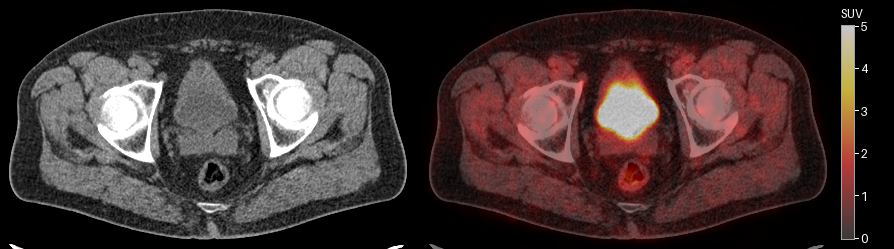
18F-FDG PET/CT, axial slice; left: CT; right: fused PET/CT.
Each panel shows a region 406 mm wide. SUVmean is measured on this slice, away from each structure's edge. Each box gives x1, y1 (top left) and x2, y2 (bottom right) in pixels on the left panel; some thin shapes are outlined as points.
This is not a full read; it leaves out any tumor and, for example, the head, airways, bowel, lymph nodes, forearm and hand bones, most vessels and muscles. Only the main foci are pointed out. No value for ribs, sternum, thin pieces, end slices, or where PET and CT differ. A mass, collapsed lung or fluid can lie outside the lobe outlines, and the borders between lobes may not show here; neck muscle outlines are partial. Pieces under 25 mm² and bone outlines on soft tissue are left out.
The slice passes through the pelvis.
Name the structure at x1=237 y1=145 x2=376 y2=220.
Left gluteus maximus, SUVmean 0.7.
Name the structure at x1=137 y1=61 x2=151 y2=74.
Right external iliac or femoral vein.
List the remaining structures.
Left femur: x1=276 y1=86 x2=315 y2=121; SUVmean 0.7
Right gluteus maximus: x1=45 y1=159 x2=181 y2=221; SUVmean 0.6
Right gluteus medius: x1=38 y1=95 x2=81 y2=157; SUVmean 0.9
Left iliopsoas: x1=272 y1=47 x2=324 y2=75; SUVmean 1.0
Right ilium and acetabulum: x1=98 y1=80 x2=162 y2=162; SUVmean 0.8
Right gluteus minimus: x1=71 y1=102 x2=107 y2=147; SUVmean 0.8
Coccyx or lowest sacrum: x1=198 y1=203 x2=226 y2=212
Left external iliac or femoral vein: x1=251 y1=59 x2=265 y2=74
Left ilium and acetabulum: x1=247 y1=74 x2=317 y2=157; SUVmean 0.8
Left gluteus minimus: outline 336,76 342,79 338,114 321,140 311,143 325,114 331,97 332,79; SUVmean 1.0
Left external iliac or femoral artery: x1=265 y1=53 x2=274 y2=61
Right external iliac or femoral artery: x1=128 y1=58 x2=138 y2=66
Urinary bladder: x1=174 y1=59 x2=236 y2=129; peak above SUV 5, the top of the scale
Left gluteus medius: x1=325 y1=91 x2=362 y2=154; SUVmean 0.9
Right iliopsoas: x1=85 y1=56 x2=131 y2=83; SUVmean 0.8
Right femur: x1=98 y1=95 x2=137 y2=131; SUVmean 0.7
Increased uptake in or close to the urinary bladder lies at x1=178 y1=85 x2=237 y2=137; peak above SUV 5, the top of the scale.